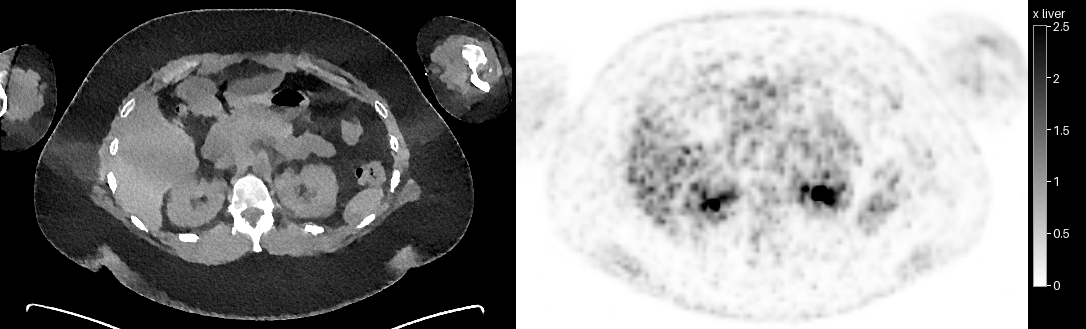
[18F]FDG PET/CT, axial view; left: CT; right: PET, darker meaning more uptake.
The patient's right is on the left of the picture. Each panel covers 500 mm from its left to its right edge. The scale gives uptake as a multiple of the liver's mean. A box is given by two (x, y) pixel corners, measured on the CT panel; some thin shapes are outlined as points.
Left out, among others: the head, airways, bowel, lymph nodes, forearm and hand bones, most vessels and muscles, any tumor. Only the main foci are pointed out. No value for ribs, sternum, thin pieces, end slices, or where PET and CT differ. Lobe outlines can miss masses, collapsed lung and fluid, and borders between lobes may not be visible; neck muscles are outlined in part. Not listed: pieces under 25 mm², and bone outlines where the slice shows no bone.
Abdomen.
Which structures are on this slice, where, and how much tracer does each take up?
| Structure | Location | Uptake |
|---|---|---|
| left kidney | (276, 166)-(338, 215) | mean uptake 1.2 times the liver's |
| right kidney | (166, 175)-(225, 226) | mean uptake 1.2 times the liver's |
| liver | (115, 97)-(195, 228) and (226, 72)-(281, 113) and (179, 80)-(218, 113) | mean uptake on this slice 0.9 times the whole liver's mean |
| pancreas | (222, 115)-(291, 152) | mean uptake 0.7 times the liver's |
| spleen | (344, 189)-(383, 223) | mean uptake 0.8 times the liver's |
| stomach | (245, 87)-(309, 120) | mean uptake 0.4 times the liver's |
| aorta | (250, 152)-(269, 171) | mean uptake 0.8 times the liver's |
| inferior vena cava | (219, 147)-(243, 166) | mean uptake 0.7 times the liver's |
| left deep back muscles | (263, 225)-(327, 255) | mean uptake 0.1 times the liver's |
| right deep back muscles | (181, 228)-(250, 261) | mean uptake 0.2 times the liver's |
| left humerus | (462, 44)-(490, 91) | mean uptake 0.2 times the liver's |
| right humerus | (0, 78)-(5, 114) | - |
| vertebrae (parts of two levels) | (230, 175)-(275, 235) and (238, 223)-(269, 251) | mean uptake 0.6 times the liver's |
| right ribs | (121, 101)-(134, 117) and (111, 139)-(117, 153) and (107, 173)-(116, 192) and (132, 216)-(146, 230) and (179, 234)-(197, 241) | - |
| left ribs | (375, 102)-(387, 117) and (391, 136)-(397, 150) and (391, 171)-(399, 192) and (357, 214)-(373, 227) and (304, 225)-(323, 234) | - |
Increased uptake in or close to the left kidney lies at (285, 185)-(293, 197) and (295, 185)-(320, 205); highest among them: peak over 2.5 x liver, where the scale ends. Increased uptake in or close to the right kidney lies at (185, 192)-(213, 210); peak over 2.5 x liver, where the scale ends.